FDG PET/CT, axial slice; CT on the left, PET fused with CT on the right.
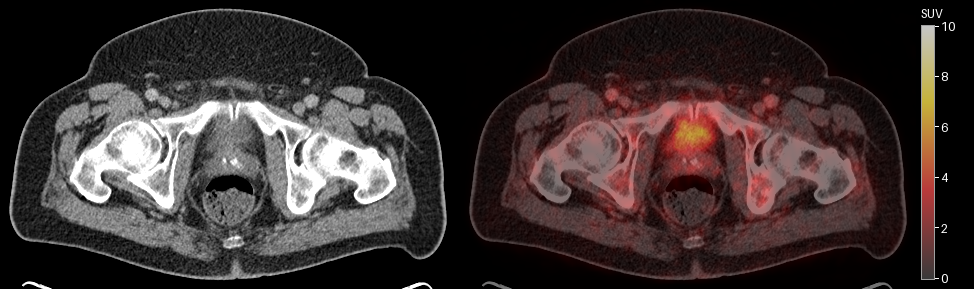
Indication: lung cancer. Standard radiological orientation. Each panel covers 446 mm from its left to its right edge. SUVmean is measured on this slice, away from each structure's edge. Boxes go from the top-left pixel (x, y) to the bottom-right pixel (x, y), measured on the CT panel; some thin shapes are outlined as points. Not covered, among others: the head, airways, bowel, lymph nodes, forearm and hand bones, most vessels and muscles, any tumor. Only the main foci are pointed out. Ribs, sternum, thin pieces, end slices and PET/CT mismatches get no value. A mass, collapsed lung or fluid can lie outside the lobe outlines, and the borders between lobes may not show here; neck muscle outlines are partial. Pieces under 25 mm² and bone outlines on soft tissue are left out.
Pelvis.
Anatomy and uptake:
Urinary bladder: (206, 116) to (254, 150); peak SUV 6.5 in this picture
Left femoral artery: (305, 95) to (318, 107)
Right external iliac or femoral artery: (145, 89) to (156, 100)
Left femoral vein: (293, 101) to (306, 114)
Right external iliac or femoral vein: (159, 95) to (170, 107)
Left gluteus maximus: (257, 198) to (409, 254); SUVmean 0.7
Right gluteus maximus: outline (57, 195) (67, 195) (91, 208) (129, 209) (181, 226) (201, 238) (209, 248) (209, 254) (203, 259) (191, 257) (82, 224) (54, 207); SUVmean 0.8
Left iliopsoas: (322, 100) to (360, 140); SUVmean 0.6
Right iliopsoas: (108, 91) to (143, 113); SUVmean 0.9
Left acetabulum, ischium and pubic bone: outline (242, 101) (260, 101) (271, 114) (309, 129) (309, 134) (296, 143) (293, 160) (297, 166) (306, 164) (323, 175) (324, 185) (313, 195) (312, 205) (304, 213) (293, 213) (288, 207) (284, 135) (280, 131) (264, 133) (244, 114) (236, 117) (237, 103); SUVmean 2.0
Right acetabulum, superior pubic ramus and ischium: outline (207, 101) (230, 104) (230, 113) (216, 114) (198, 133) (187, 133) (178, 141) (172, 178) (173, 202) (169, 208) (162, 207) (147, 191) (128, 179) (134, 172) (161, 163) (170, 150) (168, 138) (159, 133) (151, 120) (184, 117); SUVmean 1.8
Coccyx or lowest sacrum: (227, 235) to (241, 247)
Left femur: (302, 131) to (395, 203); SUVmean 0.7
Right femur: (70, 120) to (161, 201); SUVmean 0.8